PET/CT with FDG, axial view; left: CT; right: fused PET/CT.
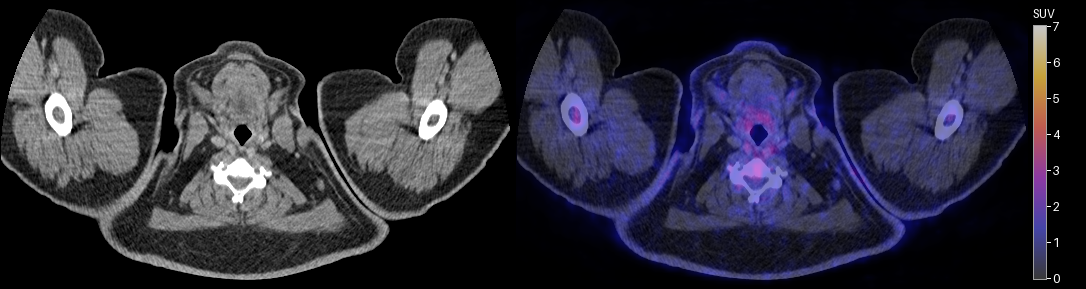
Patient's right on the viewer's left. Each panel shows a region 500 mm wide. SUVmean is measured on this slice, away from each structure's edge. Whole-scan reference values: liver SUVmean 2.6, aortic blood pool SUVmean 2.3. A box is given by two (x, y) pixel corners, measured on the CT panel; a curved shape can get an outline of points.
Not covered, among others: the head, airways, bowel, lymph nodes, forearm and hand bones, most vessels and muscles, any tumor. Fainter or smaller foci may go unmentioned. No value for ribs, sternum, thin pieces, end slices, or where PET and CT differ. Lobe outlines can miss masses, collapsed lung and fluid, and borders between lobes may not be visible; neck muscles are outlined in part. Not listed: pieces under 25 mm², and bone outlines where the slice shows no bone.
Level of the middle cervical spine.
[{"structure": "left humerus", "location": "(419, 99)-(446, 139)", "uptake": "SUVmean about 1.3"}, {"structure": "right humerus", "location": "(45, 92)-(71, 135)", "uptake": "SUVmean about 1.6"}, {"structure": "cervical vertebra", "location": "outline (237, 159) (245, 160) (257, 176) (261, 166) (271, 173) (263, 176) (265, 184) (262, 187) (249, 187) (242, 201) (234, 201) (234, 191) (227, 184) (215, 181) (212, 169) (212, 165) (222, 162) (220, 170) (223, 173)", "uptake": "SUVmean about 2.2"}]